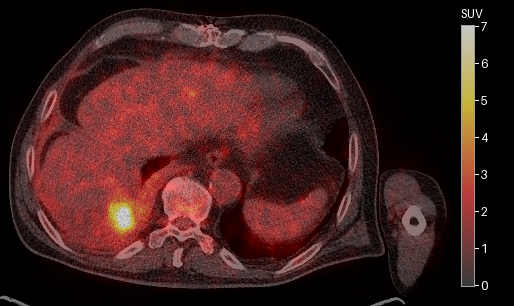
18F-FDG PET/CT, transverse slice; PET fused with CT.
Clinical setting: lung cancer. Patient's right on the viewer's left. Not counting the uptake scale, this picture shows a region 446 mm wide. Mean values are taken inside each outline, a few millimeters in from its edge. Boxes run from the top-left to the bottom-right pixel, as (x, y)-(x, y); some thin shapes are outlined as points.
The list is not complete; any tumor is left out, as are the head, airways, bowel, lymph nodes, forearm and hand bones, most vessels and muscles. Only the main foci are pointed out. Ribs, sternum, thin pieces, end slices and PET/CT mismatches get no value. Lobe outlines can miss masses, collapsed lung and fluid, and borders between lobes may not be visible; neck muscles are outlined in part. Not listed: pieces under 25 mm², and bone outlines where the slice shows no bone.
Lower chest and upper abdomen.
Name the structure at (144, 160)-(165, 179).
Lower lobe of the right lung.
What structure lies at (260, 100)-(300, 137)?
Heart muscle.
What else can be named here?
Left paraspinal muscles: (184, 244)-(228, 276); mean SUV 0.6
IVC: (154, 140)-(183, 154); mean SUV 1.6, similar to the liver
Liver: (40, 59)-(245, 209); mean SUV 1.8
Right ribs: (41, 90)-(56, 117) and (26, 146)-(32, 175) and (37, 210)-(66, 248) and (115, 241)-(143, 259)
Upper lobe of the left lung: (326, 118)-(348, 160)
Sternum: (197, 25)-(222, 46)
Right ventricle: (250, 76)-(290, 99)
Right paraspinal muscles: (130, 241)-(173, 266); mean SUV 0.8
Lower lobe of the left lung: outline (235, 207) (239, 210) (237, 222) (240, 229) (263, 247) (297, 243) (319, 227) (327, 215) (330, 219) (290, 256) (257, 260) (237, 254) (221, 232) (221, 216) and (332, 180)-(346, 209); mean SUV 0.8, below the liver
Aorta: (209, 169)-(240, 203); mean SUV 1.5, below the liver
Spleen: (243, 187)-(326, 240); mean SUV 1.7, similar to the liver
Left humerus: (402, 205)-(425, 236); mean SUV 0.5
Vertebrae (parts of two levels): (161, 178)-(211, 223) and (149, 224)-(213, 252) and (174, 249)-(182, 266); mean SUV 2.3
Left ribs: (315, 53)-(337, 88) and (349, 133)-(357, 169) and (338, 192)-(351, 220) and outline (318, 243) (320, 243) (320, 248) (310, 259) (293, 268) (277, 272) (299, 257) (301, 253) and (220, 249)-(245, 269)
A focus of increased uptake lies in the lower chest or upper abdomen, right of the midline, at (109, 202)-(134, 232); peak above the display maximum of SUV 7.